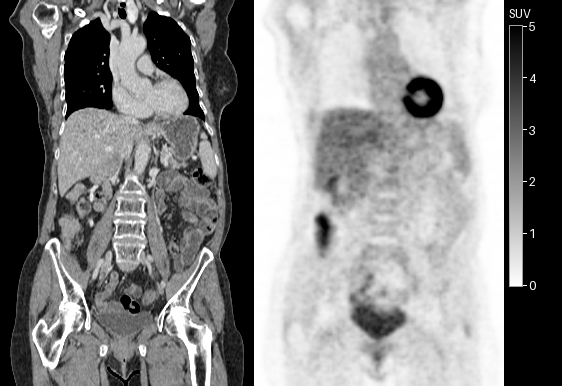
[18F]FDG PET/CT, coronal slice; CT on the left, PET in inverted gray scale on the right.
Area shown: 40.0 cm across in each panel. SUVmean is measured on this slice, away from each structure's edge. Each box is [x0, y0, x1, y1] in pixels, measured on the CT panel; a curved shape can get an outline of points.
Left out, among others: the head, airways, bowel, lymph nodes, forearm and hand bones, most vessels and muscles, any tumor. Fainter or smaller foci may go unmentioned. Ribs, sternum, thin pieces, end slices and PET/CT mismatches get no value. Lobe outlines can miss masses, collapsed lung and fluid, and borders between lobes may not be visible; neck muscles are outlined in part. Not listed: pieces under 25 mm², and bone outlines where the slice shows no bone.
The plane lies in the middle of the trunk.
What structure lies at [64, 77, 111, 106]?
Middle lobe of the right lung, mean SUV 0.5, well below the liver.
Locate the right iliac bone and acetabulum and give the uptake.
Outline 50,238 58,240 61,263 65,271 82,290 83,299 89,313 88,329 85,327 85,319 82,314 78,314 75,310 62,310 60,308 64,297 60,277 55,269 50,251 45,248 46,242; mean SUV 0.8.
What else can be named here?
Right ribs: [79, 21, 88, 27] and [64, 34, 70, 44] and [61, 51, 63, 61] and [60, 66, 63, 74] and [61, 79, 63, 85] and [61, 90, 64, 100] and [62, 105, 65, 115] and [59, 124, 63, 134] and [55, 150, 58, 158]
Right ischiopubic ramus: [100, 345, 107, 355]
Right clavicle: [75, 9, 83, 16]
Right femur: [32, 307, 82, 370]; mean SUV 0.6
Left gluteus medius: [204, 262, 220, 316]; mean SUV 0.7
Bladder: [97, 307, 151, 334]; SUV up to 4.5 here
Left ribs: [158, 11, 169, 16] and [177, 22, 185, 29] and [189, 37, 194, 46] and [191, 52, 196, 61] and [194, 69, 197, 80] and [196, 86, 201, 96] and [199, 101, 206, 113] and [205, 124, 212, 134] and [215, 156, 218, 164]
Right iliopsoas muscle: outline 111,199 113,199 113,207 108,241 84,286 81,286 66,271 62,263 61,253 64,251 81,268 87,267 89,242 99,219; mean SUV 0.9
Spleen: [199, 133, 215, 177]; mean SUV 1.9, below the liver
Left femur: [166, 311, 211, 385]; mean SUV 0.7
Right atrium: [111, 84, 145, 117]; mean SUV 1.6, below the liver
Left clavicle: [157, 0, 162, 3]
Liver: [57, 109, 126, 196] and [128, 122, 141, 141]; mean SUV 2.6
Lower lobe of the left lung: [189, 112, 204, 119]
Left iliac vein: [139, 251, 147, 263]
Right gluteus medius: [29, 251, 50, 321]; mean SUV 0.8
Right iliac artery: [92, 259, 102, 278]
Right gluteus minimus: [42, 268, 61, 319]; mean SUV 1.0
Vertebrae (parts of five levels): [119, 0, 124, 1] and [120, 176, 144, 194] and [114, 197, 144, 216] and [113, 219, 144, 239] and [113, 242, 143, 263]; mean SUV 1.4
Heart muscle: outline 160,79 174,79 179,82 188,96 186,110 177,117 162,119 152,115 147,110 145,101 150,103 156,111 163,114 176,112 183,104 181,92 173,83 154,85; above the display maximum of SUV 5
Left iliac artery: [147, 253, 152, 259] and [160, 281, 164, 286]
Portal or splenic vein: [104, 146, 112, 151]
Lower lobe of the right lung: outline 81,103 98,103 99,105 105,105 106,107 110,108 103,108 102,106 81,106 80,108 73,108 66,113 67,107 80,105
Right humerus: [32, 2, 57, 27]; mean SUV 0.4
Pancreas: [160, 148, 186, 168]; mean SUV 1.4, below the liver
Left iliopsoas muscle: outline 149,200 165,247 169,276 171,277 177,272 185,270 197,257 197,263 190,276 170,297 166,293 165,283 156,269 150,250 146,209; mean SUV 0.9
Aorta: [118, 37, 149, 96] and [134, 142, 149, 175]; mean SUV 1.8, below the liver
Left external iliac vein: [156, 285, 163, 293]
Upper lobe of the right lung: [64, 19, 110, 81]; mean SUV 0.5, well below the liver
Right scapula: [42, 24, 55, 36]
Left gluteus minimus: [191, 274, 204, 318]; mean SUV 0.7
Left lobe of the thyroid: [127, 0, 137, 23]; mean SUV 2.1, below the liver
Right iliac vein: [99, 249, 111, 276]
Pulmonary artery: [136, 56, 153, 74]; mean SUV 2.0, below the liver
Left humerus: [189, 0, 204, 3]
Left ischiopubic ramus: [138, 343, 144, 355]
Left iliac bone and acetabulum: outline 203,247 210,251 212,259 204,266 188,296 188,312 186,314 175,312 168,318 163,318 160,331 156,325 158,315 164,305 193,274; mean SUV 0.8
Right ventricle: [144, 112, 147, 115]
Stomach with its contents: [149, 116, 198, 160]; mean SUV 1.6, below the liver
Upper lobe of the left lung: [144, 13, 201, 113]; mean SUV 0.5, well below the liver
Left ventricle: [144, 84, 182, 113]; mean SUV 5.0, above the liver
IVC: [117, 116, 136, 168]; mean SUV 2.4, similar to the liver
On PET there is increased uptake at [105, 319, 108, 325], [111, 319, 131, 334] and [131, 326, 137, 333], in or next to the bladder (highest among them: SUV up to 4.5 here).
There is also increased uptake at [64, 215, 74, 243] (peak above the display maximum of SUV 5), outside the named organs.